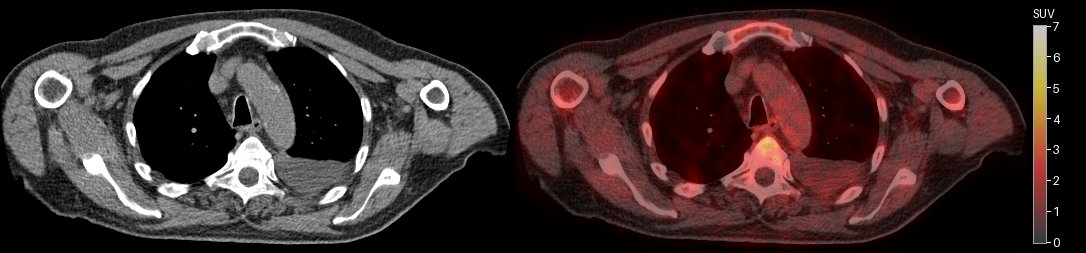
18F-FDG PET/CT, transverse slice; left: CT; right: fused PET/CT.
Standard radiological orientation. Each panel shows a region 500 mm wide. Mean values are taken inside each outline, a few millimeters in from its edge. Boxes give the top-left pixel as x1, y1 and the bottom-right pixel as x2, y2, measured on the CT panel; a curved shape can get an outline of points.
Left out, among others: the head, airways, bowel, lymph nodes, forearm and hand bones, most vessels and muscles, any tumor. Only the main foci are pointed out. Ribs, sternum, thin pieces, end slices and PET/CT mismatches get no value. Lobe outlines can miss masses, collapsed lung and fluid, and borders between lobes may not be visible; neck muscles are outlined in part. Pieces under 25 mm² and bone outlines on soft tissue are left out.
Thoracic level.
Outlined structures:
Left upper lobe: x1=269 y1=48 x2=360 y2=161; SUVmean about 0.6
Right upper lobe: x1=134 y1=54 x2=234 y2=182; SUVmean about 0.7
Aorta: x1=240 y1=65 x2=294 y2=145; SUVmean about 1.7
Left deep back muscles: x1=249 y1=196 x2=285 y2=219; SUVmean about 1.1
Right deep back muscles: x1=203 y1=190 x2=240 y2=216; SUVmean about 0.8
Left humerus: x1=420 y1=80 x2=448 y2=109; SUVmean about 1.7
Right humerus: x1=35 y1=70 x2=72 y2=107; SUVmean about 1.7
Left scapula: outline 386,167 397,172 396,184 378,187 354,218 336,222 336,217 348,217 360,208; SUVmean about 1.5
Right scapula: outline 92,152 98,153 112,179 130,201 142,208 157,210 159,215 136,212 120,199 106,179 91,174 84,164 84,154; SUVmean about 1.4
Sternum: x1=214 y1=22 x2=277 y2=45
Vertebrae (parts of two levels): x1=236 y1=137 x2=268 y2=162 and outline 240,159 264,163 267,178 283,197 260,193 244,200 227,187 212,189 210,185 231,173; SUVmean about 2.5
Right ribs: x1=186 y1=40 x2=197 y2=54 and x1=134 y1=73 x2=150 y2=96 and x1=127 y1=123 x2=135 y2=145 and x1=210 y1=156 x2=233 y2=177 and x1=136 y1=163 x2=151 y2=178 and x1=160 y1=183 x2=188 y2=196
Left ribs: x1=330 y1=57 x2=344 y2=75 and x1=361 y1=98 x2=370 y2=120 and x1=354 y1=146 x2=366 y2=171 and x1=268 y1=161 x2=277 y2=180 and x1=319 y1=186 x2=344 y2=202